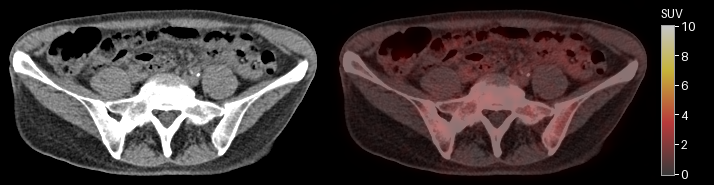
FDG PET/CT, axial slice; left: CT; right: fused PET/CT.
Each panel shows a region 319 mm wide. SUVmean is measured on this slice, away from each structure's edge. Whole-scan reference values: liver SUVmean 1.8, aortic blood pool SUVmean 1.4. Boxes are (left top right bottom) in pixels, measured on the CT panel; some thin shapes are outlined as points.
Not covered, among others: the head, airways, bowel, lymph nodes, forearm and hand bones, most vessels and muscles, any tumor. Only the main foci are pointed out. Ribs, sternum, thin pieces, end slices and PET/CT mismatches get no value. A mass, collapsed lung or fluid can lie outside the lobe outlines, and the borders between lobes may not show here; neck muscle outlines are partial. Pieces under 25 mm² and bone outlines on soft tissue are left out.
Pelvis.
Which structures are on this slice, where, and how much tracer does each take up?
The left iliac artery is at (191 67 201 76). The right iliac artery is at (129 64 138 71). The left iliac vein is at (185 75 198 85). Right iliac vein: (129 70 142 82). Left deep back muscles, (174 132 212 163), SUVmean 0.5. Right deep back muscles, (125 132 161 165), SUVmean 0.5. The left gluteus medius is at outline 282,86 290,86 289,93 250,128 242,131 240,124 249,107, SUVmean 0.6. The right gluteus medius is at outline 26,77 79,104 95,123 98,136 43,105 23,82, SUVmean 0.5. Left psoas, (202 64 235 96), SUVmean 0.8. The left iliacus is at (233 81 264 99). Right iliopsoas (51 66 128 97): SUVmean 0.8. The left ilium is at outline 303,60 307,61 304,76 254,100 244,110 224,153 219,154 211,135 225,116 225,104 255,94, SUVmean 1.5. Right ilium, outline 17,50 27,54 49,80 104,104 105,113 121,123 125,130 118,159 109,153 89,110 76,97 14,69 12,58, SUVmean 1.2. The sacrum is at (105 78 224 146), SUVmean 1.4.